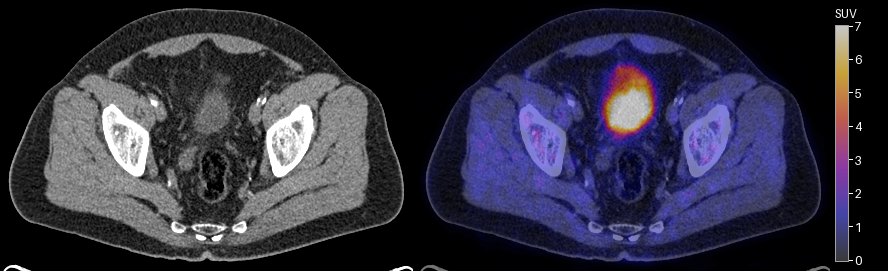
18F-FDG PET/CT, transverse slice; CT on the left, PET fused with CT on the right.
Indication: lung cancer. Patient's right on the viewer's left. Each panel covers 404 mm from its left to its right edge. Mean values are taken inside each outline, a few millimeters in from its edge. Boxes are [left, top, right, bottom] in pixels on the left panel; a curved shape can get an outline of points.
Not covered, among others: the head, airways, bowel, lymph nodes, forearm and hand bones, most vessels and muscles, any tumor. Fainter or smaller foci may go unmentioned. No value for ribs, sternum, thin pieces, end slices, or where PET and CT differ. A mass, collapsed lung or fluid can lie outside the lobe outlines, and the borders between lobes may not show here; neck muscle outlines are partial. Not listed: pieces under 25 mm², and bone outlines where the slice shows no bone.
Pelvic level.
Structures:
Urinary bladder: [193, 90, 231, 133]; peak over SUV 7, where the scale ends
Left external iliac artery: [257, 94, 266, 104]
Right external iliac artery: [148, 94, 156, 104]
Left external iliac vein: [248, 102, 261, 122]
Right external iliac vein: [154, 102, 166, 121]
Left gluteus maximus: outline 362,171 363,195 355,204 297,222 266,238 256,239 248,233 257,219 294,197 323,191; SUVmean about 0.8
Right gluteus maximus: outline 53,174 147,206 163,217 172,231 172,238 159,239 110,216 56,201 48,188; SUVmean about 1.0
Left gluteus medius: [296, 103, 364, 188]; SUVmean about 1.1
Right gluteus medius: [50, 103, 99, 185]; SUVmean about 1.3
Left gluteus minimus: [299, 102, 335, 170]; SUVmean about 0.9
Right gluteus minimus: outline 83,103 92,106 96,135 118,168 100,164 80,139 76,125; SUVmean about 1.1
Left iliopsoas: [264, 76, 329, 121]; SUVmean about 0.8
Right iliopsoas: [94, 82, 150, 125]; SUVmean about 1.0
Left ilium and acetabulum: [267, 105, 312, 176]; SUVmean about 1.4
Right ilium: [102, 105, 149, 175]; SUVmean about 1.6
Sacrum: [191, 223, 226, 241] and [171, 222, 186, 232] and [233, 222, 246, 232]; SUVmean about 0.8
On PET there is increased uptake at [187, 68, 236, 133], in or next to the urinary bladder (peak over SUV 7, where the scale ends).